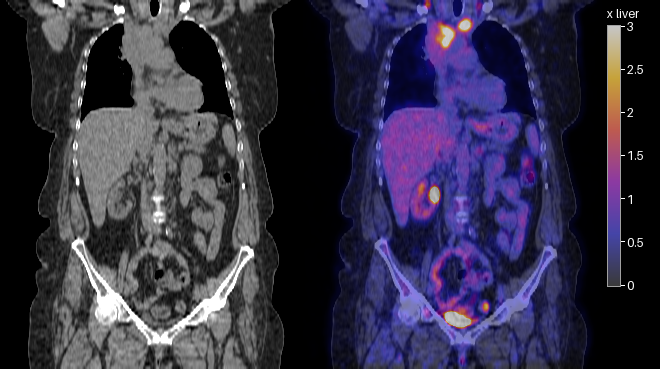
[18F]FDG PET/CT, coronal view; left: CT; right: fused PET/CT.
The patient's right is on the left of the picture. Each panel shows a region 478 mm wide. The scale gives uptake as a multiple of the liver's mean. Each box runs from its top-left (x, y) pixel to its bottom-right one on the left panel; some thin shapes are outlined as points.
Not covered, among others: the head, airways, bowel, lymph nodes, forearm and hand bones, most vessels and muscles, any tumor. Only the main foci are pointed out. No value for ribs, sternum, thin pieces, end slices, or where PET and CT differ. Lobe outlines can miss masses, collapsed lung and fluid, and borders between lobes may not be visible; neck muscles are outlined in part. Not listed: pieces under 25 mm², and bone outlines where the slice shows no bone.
The plane lies in the middle of the trunk.
Left adrenal gland: (172, 147) to (176, 158). The urinary bladder is at (142, 313) to (177, 324), peak above 3 times the liver's mean, the top of the scale. Right kidney (107, 181) to (132, 218): mean uptake 1.4 times the liver's. The liver is at (78, 106) to (158, 227) and (182, 113) to (216, 121), here 1.0 times the whole liver's mean. Left lower lobe (202, 91) to (231, 115): mean uptake 0.2 times the liver's. The right lower lobe is at (81, 91) to (132, 118), mean uptake 0.3 times the liver's. The right middle lobe is at (84, 69) to (131, 99), mean uptake 0.3 times the liver's. Left upper lobe (169, 22) to (225, 99): mean uptake 0.2 times the liver's. Right upper lobe, (88, 25) to (129, 71), mean uptake 0.3 times the liver's. Pancreas: (185, 144) to (205, 152). The spleen is at (222, 125) to (235, 155), mean uptake 0.8 times the liver's. Stomach (167, 119) to (215, 143): mean uptake 0.9 times the liver's. The left thyroid lobe is at (154, 3) to (168, 21). The right thyroid lobe is at (139, 0) to (153, 21), mean uptake 0.6 times the liver's. Myocardium at outline (181, 75) (192, 75) (193, 78) (198, 78) (200, 81) (203, 102) (200, 108) (195, 109) (195, 112) (174, 112) (173, 108) (169, 108) (169, 106) (193, 106) (197, 102) (198, 94) (194, 84) (191, 80) (177, 80). Left atrium (151, 81) to (173, 102): mean uptake 0.7 times the liver's. Right atrium (133, 78) to (150, 102): mean uptake 0.7 times the liver's. The left ventricle is at (169, 81) to (197, 105), mean uptake 0.7 times the liver's. Aorta (153, 144) to (165, 190) and (140, 38) to (162, 62): mean uptake 0.8 times the liver's. Left common iliac artery: (166, 225) to (171, 237). Left external iliac artery at (195, 285) to (198, 287). Right iliac artery: (145, 231) to (151, 246). Right external iliac artery at (125, 281) to (126, 287). Left external iliac vein: (193, 288) to (199, 299). The right common iliac vein is at (144, 222) to (151, 230). Right external iliac vein: (124, 285) to (129, 296). The inferior vena cava is at (137, 134) to (151, 165) and (141, 178) to (151, 221) and (136, 103) to (153, 121), mean uptake 0.8 times the liver's. The portal and splenic vein is at (177, 147) to (182, 149). Pulmonary artery, (150, 50) to (172, 68), mean uptake 0.7 times the liver's. Left gluteus medius, (243, 263) to (255, 305), mean uptake 0.3 times the liver's. Right gluteus medius, (65, 256) to (80, 299), mean uptake 0.4 times the liver's. The left gluteus minimus is at (231, 275) to (242, 312). Right gluteus minimus (80, 263) to (91, 305): mean uptake 0.3 times the liver's. Left iliopsoas, outline (234, 256) (236, 256) (236, 262) (231, 274) (224, 278) (222, 284) (216, 288) (212, 296) (201, 296) (199, 288) (204, 284) (204, 281) (207, 278) (212, 278) (213, 275) (218, 275) (221, 269) (225, 269) (229, 265) and (212, 319) to (229, 340), mean uptake 0.3 times the liver's. Right iliopsoas (90, 256) to (126, 293) and (91, 325) to (105, 343): mean uptake 0.4 times the liver's. The left ilium, acetabulum and pubic bone are at outline (241, 247) (249, 247) (250, 250) (253, 250) (253, 255) (239, 269) (234, 281) (234, 287) (228, 291) (223, 305) (213, 305) (206, 321) (185, 324) (174, 335) (171, 343) (161, 343) (160, 338) (164, 331) (168, 331) (169, 328) (173, 328) (182, 319) (190, 316) (202, 300) (210, 300) (211, 297) (215, 296) (218, 288) (224, 284) (226, 278) (229, 277) (237, 265), mean uptake 0.6 times the liver's. Right ilium, acetabulum and pubic bone, outline (78, 238) (83, 241) (88, 262) (91, 263) (94, 271) (103, 278) (107, 287) (114, 294) (118, 294) (121, 297) (134, 316) (137, 316) (147, 328) (156, 331) (159, 338) (158, 343) (148, 343) (146, 335) (143, 334) (143, 331) (140, 330) (135, 321) (119, 321) (112, 305) (102, 305) (101, 302) (97, 302) (97, 291) (92, 287) (86, 266) (72, 246) (73, 241) (77, 241), mean uptake 0.7 times the liver's. Left clavicle at (180, 3) to (188, 12). Right clavicle at (114, 6) to (123, 15). Left femur: (210, 313) to (216, 318). The right femur is at (95, 303) to (116, 324), mean uptake 0.5 times the liver's. Right humerus at (54, 0) to (63, 5). The vertebra is at (153, 197) to (159, 202) and (155, 213) to (161, 215). The right ribs are at (114, 19) to (122, 24) and (103, 28) to (107, 33) and (90, 38) to (96, 43) and (85, 50) to (89, 55) and (83, 66) to (86, 71) and (81, 81) to (85, 90) and (78, 97) to (81, 108) and (76, 119) to (79, 127) and (73, 141) to (76, 149) and (73, 159) to (76, 165). The left ribs are at (184, 16) to (192, 21) and (199, 25) to (205, 30) and (212, 34) to (216, 43) and (218, 50) to (223, 55) and (223, 63) to (225, 71) and (226, 81) to (230, 90) and (230, 100) to (234, 108) and (236, 119) to (240, 130) and (238, 144) to (242, 149) and (240, 159) to (243, 168).
Increased uptake in or close to the urinary bladder lies at (141, 313) to (168, 327); peak above 3 times the liver's mean, the top of the scale. On PET there is increased uptake at (117, 184) to (118, 190) and (125, 184) to (136, 202), in or next to the right kidney (highest among them: peak above 3 times the liver's mean, the top of the scale).
A focus of increased uptake lies in the chest, near the midline, next to the left thyroid lobe, at (155, 19) to (169, 33); peak above 3 times the liver's mean, the top of the scale. A focus of increased uptake lies in the chest, right of the midline, next to the aorta, at (131, 22) to (153, 46); peak above 3 times the liver's mean, the top of the scale. A focus of increased uptake lies in the lower neck, right of the midline, next to the right clavicle, at (122, 0) to (127, 8); peak uptake 2.2 times the liver's mean.
There is also increased uptake at (181, 303) to (184, 309) (peak uptake 2.5 times the liver's mean), outside the named organs.